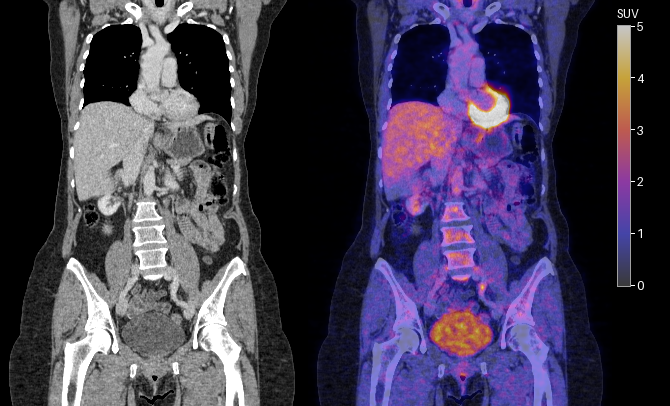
[18F]FDG PET/CT, coronal slice; left: CT; right: fused PET/CT.
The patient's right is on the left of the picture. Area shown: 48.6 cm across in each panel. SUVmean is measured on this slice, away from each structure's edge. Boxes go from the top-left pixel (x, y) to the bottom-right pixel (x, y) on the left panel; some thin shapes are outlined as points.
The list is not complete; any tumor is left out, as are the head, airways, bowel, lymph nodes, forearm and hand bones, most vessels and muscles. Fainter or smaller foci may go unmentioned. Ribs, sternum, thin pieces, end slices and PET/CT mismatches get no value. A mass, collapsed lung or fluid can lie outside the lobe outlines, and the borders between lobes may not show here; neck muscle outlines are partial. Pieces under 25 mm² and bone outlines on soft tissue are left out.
The plane lies in the middle of the trunk.
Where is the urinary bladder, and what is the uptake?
At (122, 313) to (183, 354); peak SUV 4.4 in this picture.
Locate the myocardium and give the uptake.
Outline (181, 94) (191, 94) (196, 98) (199, 104) (196, 114) (187, 120) (181, 121) (165, 117) (161, 113) (162, 106) (168, 113) (175, 116) (183, 116) (192, 110) (191, 101); above SUV 5, the top of the scale.
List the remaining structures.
Left clavicle: (177, 2) to (191, 16); SUVmean 0.7
Right iliac vein: (116, 300) to (126, 314) and (131, 261) to (138, 277); SUVmean 1.4
Right kidney: (98, 194) to (119, 215); SUVmean 2.2
Left gluteus minimus: (225, 288) to (240, 337); SUVmean 1.1
Portal and splenic vein: (171, 164) to (178, 170)
Aorta: (141, 42) to (169, 93) and (143, 168) to (154, 196); SUVmean 1.6
Right gluteus minimus: outline (80, 287) (83, 289) (87, 301) (86, 318) (83, 329) (68, 339) (78, 322) (81, 311); SUVmean 1.0
Left atrium: (167, 94) to (174, 98)
Pancreas: (170, 158) to (189, 166) and (173, 169) to (181, 179)
Right middle lobe: (84, 64) to (135, 98); SUVmean 0.4
Right upper lobe: (85, 24) to (141, 78); SUVmean 0.3
Right ribs: (121, 19) to (131, 23) and (102, 24) to (109, 28) and (86, 34) to (91, 42) and (84, 51) to (88, 58) and (80, 64) to (83, 69) and (81, 79) to (83, 87) and (79, 99) to (83, 108) and (74, 122) to (78, 128) and (70, 147) to (72, 157) and (71, 180) to (73, 187)
Left thyroid lobe: (159, 1) to (170, 22)
Left ventricle: (162, 96) to (191, 115); SUVmean 3.1
Right clavicle: (125, 2) to (141, 19); SUVmean 0.7
Left upper lobe: (167, 24) to (230, 100); SUVmean 0.5
Pulmonary artery: (161, 57) to (175, 85); SUVmean 1.4
Vertebrae (parts of three levels): (133, 203) to (160, 220) and (132, 225) to (165, 245) and (135, 248) to (166, 268); SUVmean 2.3
Left ribs: (187, 19) to (194, 22) and (206, 24) to (214, 28) and (223, 34) to (228, 43) and (226, 51) to (230, 59) and (229, 66) to (232, 71) and (230, 78) to (233, 86) and (230, 98) to (233, 107) and (231, 123) to (234, 129) and (233, 150) to (236, 159) and (233, 185) to (236, 193)
Left inferior pubic (ischiopubic) ramus: (171, 362) to (177, 373)
Right ilium and acetabulum: outline (71, 257) (81, 265) (84, 276) (106, 304) (111, 326) (114, 329) (114, 336) (116, 337) (116, 352) (112, 351) (112, 342) (103, 333) (97, 330) (87, 331) (85, 328) (88, 318) (88, 301) (80, 280) (67, 267); SUVmean 1.2
Left adrenal gland: (164, 169) to (171, 178)
Left iliopsoas: outline (162, 209) (168, 213) (175, 232) (193, 250) (197, 265) (197, 284) (199, 288) (220, 267) (224, 267) (224, 275) (221, 281) (200, 304) (196, 304) (190, 298) (180, 281) (176, 269) (173, 267) (164, 230) (166, 221) (164, 216) (161, 215); SUVmean 1.1
Stomach: (155, 124) to (203, 159); SUVmean 1.4
Liver: (74, 111) to (149, 200) and outline (200, 115) (207, 116) (208, 118) (198, 123) (194, 123) (193, 125) (191, 123) (181, 123) (172, 131) (166, 127) (166, 124) (168, 123) (188, 122) and (143, 136) to (149, 154); SUVmean 2.4
Right gluteus medius: (52, 270) to (79, 343); SUVmean 1.0
Left lower lobe: (199, 92) to (230, 123); SUVmean 0.6
Left gluteus medius: (234, 274) to (252, 334); SUVmean 1.1
Right thyroid lobe: (145, 0) to (158, 20)
Left ilium and acetabulum: outline (236, 257) (244, 263) (245, 273) (241, 272) (234, 277) (224, 293) (222, 316) (225, 324) (222, 326) (208, 326) (205, 330) (200, 331) (196, 335) (196, 347) (194, 348) (192, 340) (194, 339) (194, 327) (199, 310) (204, 301) (222, 281) (230, 261); SUVmean 1.5
Right inferior pubic (ischiopubic) ramus: (131, 364) to (136, 376)
Left iliac vein: (162, 266) to (172, 279)
Right iliopsoas: (86, 224) to (131, 305); SUVmean 1.2
Right femur: (62, 328) to (109, 405); SUVmean 0.9
Sacrum: (145, 274) to (160, 279)
Inferior vena cava: (122, 129) to (148, 184) and (128, 199) to (131, 207); SUVmean 1.7
Right lower lobe: (84, 93) to (128, 104)
Left femur: (200, 324) to (243, 405); SUVmean 0.9
Left iliac artery: outline (172, 269) (174, 270) (178, 279) (175, 289) (175, 297) (178, 300) (186, 302) (187, 306) (183, 306) (172, 297) (171, 292) (174, 277)
Left external iliac vein: (183, 302) to (193, 317); SUVmean 1.2
Right atrium: (129, 88) to (158, 116); SUVmean 1.3
Right iliac artery: outline (131, 278) (135, 278) (135, 281) (120, 300) (119, 295) (129, 279)
On PET there is increased uptake at (128, 337) to (130, 339) and (151, 323) to (155, 327), in or next to the urinary bladder (brightest of these: peak SUV 4.4 in this picture).